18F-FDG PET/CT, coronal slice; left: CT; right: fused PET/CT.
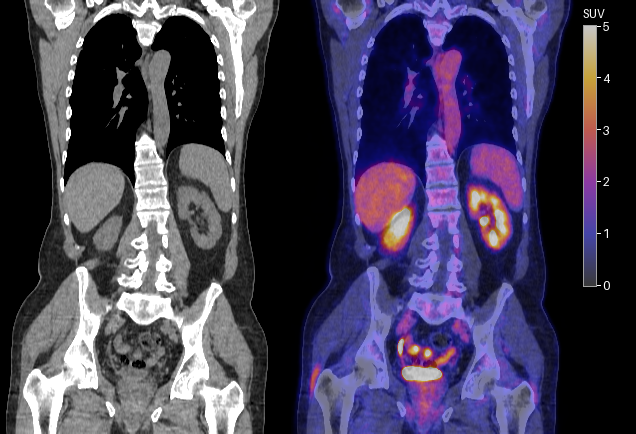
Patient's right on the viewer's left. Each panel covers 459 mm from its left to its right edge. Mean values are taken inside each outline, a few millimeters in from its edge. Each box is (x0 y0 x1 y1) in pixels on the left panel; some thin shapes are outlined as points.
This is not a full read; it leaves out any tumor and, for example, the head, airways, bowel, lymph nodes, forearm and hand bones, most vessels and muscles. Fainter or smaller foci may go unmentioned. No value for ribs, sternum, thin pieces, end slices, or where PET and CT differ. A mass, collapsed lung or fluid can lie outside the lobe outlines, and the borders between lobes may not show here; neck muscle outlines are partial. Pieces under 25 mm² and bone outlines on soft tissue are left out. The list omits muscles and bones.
The plane lies in the middle of the trunk.
[{"structure": "bladder", "location": "(117 369 145 380)", "uptake": "peak above the display maximum of SUV 5"}, {"structure": "left kidney", "location": "(177 186 221 249)", "uptake": "mean SUV 4.2"}, {"structure": "right kidney", "location": "(93 216 121 250)", "uptake": "above the display maximum of SUV 5"}, {"structure": "liver", "location": "(64 163 123 233)", "uptake": "mean SUV 2.6"}, {"structure": "lower lobe of the left lung", "location": "(165 69 223 154)", "uptake": "mean SUV 0.6"}, {"structure": "lower lobe of the right lung", "location": "(63 74 146 182)", "uptake": "mean SUV 0.7"}, {"structure": "middle lobe of the right lung", "location": "outline 97,81 103,83 93,85 85,90 75,101 69,103 71,90 74,86 80,86 85,83 96,83"}, {"structure": "upper lobe of the left lung", "location": "(151 16 216 73)", "uptake": "mean SUV 0.4"}, {"structure": "upper lobe of the right lung", "location": "(73 14 140 87)", "uptake": "mean SUV 0.4"}, {"structure": "spleen", "location": "(179 144 231 212)", "uptake": "mean SUV 2.2"}, {"structure": "aorta", "location": "(149 51 170 147)", "uptake": "mean SUV 2.2"}]
Increased uptake in or close to the left kidney lies at (179 190 194 208), (197 230 207 245) and (199 197 215 234); brightest of these: peak above the display maximum of SUV 5. On PET there is increased uptake at (94 207 118 241), in or next to the right kidney (peak above the display maximum of SUV 5).
Further areas of uptake in the abdomen or pelvis: (107 339 112 354), (120 346 126 354) and (133 350 139 356); highest among them: peak above the display maximum of SUV 5.